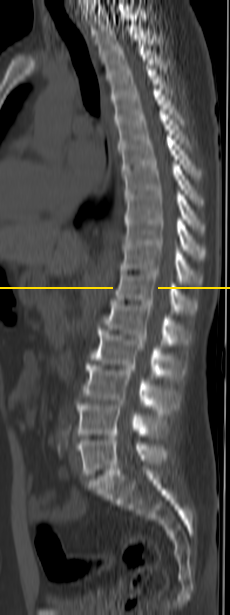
Sagittal CT along the spine; the yellow line, broken over the vertebra, marks the level of the next picture.
The line runs through the body of T12.
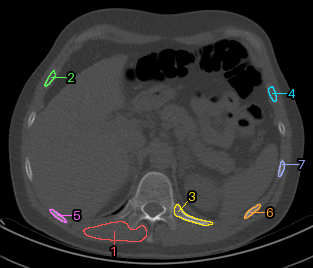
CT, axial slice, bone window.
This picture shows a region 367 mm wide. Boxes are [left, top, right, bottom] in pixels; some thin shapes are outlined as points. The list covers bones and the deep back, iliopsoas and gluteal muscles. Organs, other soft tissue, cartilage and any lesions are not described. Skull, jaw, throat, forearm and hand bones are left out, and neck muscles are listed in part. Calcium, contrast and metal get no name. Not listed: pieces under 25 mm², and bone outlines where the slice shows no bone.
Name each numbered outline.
1: right deep back muscles
2: right 8th rib
3: left 12th rib
4: left 8th rib
5: right 11th rib
6: left 11th rib
7: left 10th rib
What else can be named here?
T12 vertebra: [129, 172, 175, 228]
Left 9th rib: [279, 122, 284, 134]
Right 9th rib: [28, 112, 34, 126]
Right 10th rib: [25, 158, 31, 180]
Right 12th rib: [117, 201, 132, 218]
Left deep back muscles: [156, 223, 219, 245]